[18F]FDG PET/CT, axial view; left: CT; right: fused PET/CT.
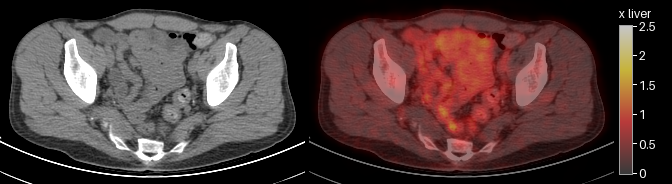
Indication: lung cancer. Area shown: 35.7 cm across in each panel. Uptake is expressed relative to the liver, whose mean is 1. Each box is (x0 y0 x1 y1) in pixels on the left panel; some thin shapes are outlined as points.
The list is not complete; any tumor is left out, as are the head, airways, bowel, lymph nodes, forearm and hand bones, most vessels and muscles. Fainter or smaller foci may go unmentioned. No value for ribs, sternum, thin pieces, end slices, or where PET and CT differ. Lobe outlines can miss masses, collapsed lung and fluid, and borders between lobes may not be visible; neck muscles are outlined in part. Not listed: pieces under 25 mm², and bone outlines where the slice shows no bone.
Pelvis.
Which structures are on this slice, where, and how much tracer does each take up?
Structures:
Left external iliac artery: (193 53 198 58)
Right external iliac artery: (105 46 111 53)
Left external iliac vein: (188 59 195 73)
Right external iliac vein: (106 54 113 67)
Left gluteus maximus: (186 109 279 155); mean uptake 0.3 times the liver's
Right gluteus maximus: outline 26,104 43,114 78,119 86,123 108,139 114,152 106,153 85,142 36,131 27,122 24,112; mean uptake 0.3 times the liver's
Left gluteus medius: (219 40 279 118); mean uptake 0.3 times the liver's
Right gluteus medius: (19 37 59 113) and (73 113 79 116); mean uptake 0.3 times the liver's
Left gluteus minimus: (230 42 254 102); mean uptake 0.3 times the liver's
Right gluteus minimus: (43 36 77 100); mean uptake 0.4 times the liver's
Left iliopsoas: outline 232,30 238,37 225,45 221,59 213,68 204,75 200,74 196,67 198,57; mean uptake 0.3 times the liver's
Right iliopsoas: (64 29 105 71); mean uptake 0.4 times the liver's
Left ilium: (207 43 237 105); mean uptake 0.5 times the liver's
Right ilium: (64 39 96 102); mean uptake 0.5 times the liver's
Sacrum: (135 139 164 160) and (110 134 128 149) and (171 142 186 152); mean uptake 0.5 times the liver's